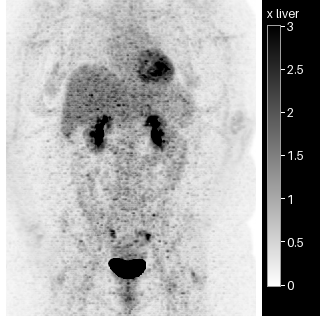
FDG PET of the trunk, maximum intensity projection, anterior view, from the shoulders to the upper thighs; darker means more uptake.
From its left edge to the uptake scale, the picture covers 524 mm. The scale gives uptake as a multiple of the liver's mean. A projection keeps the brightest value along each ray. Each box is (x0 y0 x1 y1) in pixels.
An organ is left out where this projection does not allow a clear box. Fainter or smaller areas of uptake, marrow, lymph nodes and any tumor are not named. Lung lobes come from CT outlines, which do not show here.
[{"structure": "heart", "location": "(108 42 176 88)", "uptake": "peak above 3 times the liver's mean, the top of the scale"}, {"structure": "liver", "location": "(61 62 171 144)", "uptake": "projected value about 1.5 x the liver's mean"}, {"structure": "spleen", "location": "(141 75 196 129)", "uptake": "projected value about 1.1 x the liver's mean"}, {"structure": "left kidney", "location": "(138 101 173 153)", "uptake": "peak above 3 times the liver's mean, the top of the scale"}, {"structure": "right kidney", "location": "(81 107 121 156)", "uptake": "peak above 3 times the liver's mean, the top of the scale"}, {"structure": "urinary bladder", "location": "(107 253 146 280)", "uptake": "peak above 3 times the liver's mean, the top of the scale"}]
Further areas of uptake project over the abdomen or pelvis at (109 229 115 238) and (144 232 151 241); brightest of these: peak above 3 times the liver's mean, the top of the scale.